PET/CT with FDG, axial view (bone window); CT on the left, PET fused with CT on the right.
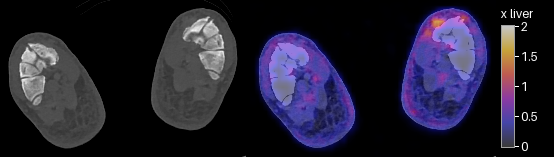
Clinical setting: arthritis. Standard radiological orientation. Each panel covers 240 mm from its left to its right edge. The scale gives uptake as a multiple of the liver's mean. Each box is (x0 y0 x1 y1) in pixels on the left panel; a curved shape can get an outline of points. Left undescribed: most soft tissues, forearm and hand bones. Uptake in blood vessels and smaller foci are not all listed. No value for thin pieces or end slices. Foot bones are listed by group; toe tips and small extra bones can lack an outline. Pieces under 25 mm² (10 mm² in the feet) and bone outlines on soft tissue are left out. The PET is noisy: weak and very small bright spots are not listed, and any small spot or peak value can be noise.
The slice passes through the ankles or feet.
Left tarsal bones (183 16 225 80): about 0.2 x liver. Right tarsal bones, (18 42 59 104), about 0.3 x liver.
Focal uptake in the left ankle or foot, next to the left tarsal bones, at (171 17 195 38): up to 1.5 x liver. Blood vessels and other physiologic uptake can look like this, as can disease.